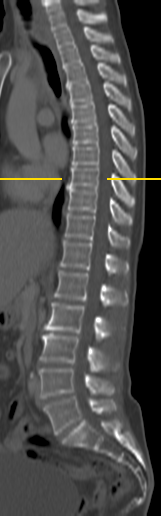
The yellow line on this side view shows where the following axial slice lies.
The line crosses the T9 vertebral body.
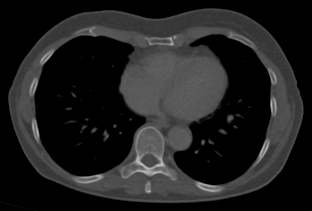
CT, axial slice, bone window.
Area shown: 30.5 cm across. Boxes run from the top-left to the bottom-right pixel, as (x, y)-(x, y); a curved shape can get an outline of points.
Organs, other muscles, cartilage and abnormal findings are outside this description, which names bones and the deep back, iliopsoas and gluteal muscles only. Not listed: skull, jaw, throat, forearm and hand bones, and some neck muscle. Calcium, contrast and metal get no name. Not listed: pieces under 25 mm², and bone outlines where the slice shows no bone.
Part of T8 at (146, 180)-(149, 192). T9 vertebra: (121, 127)-(177, 179). Left 5th rib at (230, 34)-(255, 49). Left 6th rib at (269, 68)-(275, 84). Left 7th rib: (270, 97)-(275, 116). The left 8th rib is at (253, 139)-(268, 166). Left 9th rib at (195, 182)-(221, 190). The right 5th rib is at (76, 27)-(95, 35). Right 6th rib: (39, 50)-(52, 64). Right 7th rib: (30, 79)-(37, 96). The right 8th rib is at (32, 119)-(38, 142). Right 9th rib: (73, 174)-(103, 183). The sternum is at (148, 38)-(173, 45). Left deep back muscles at (153, 176)-(191, 193). Right deep back muscles: (107, 174)-(143, 192).